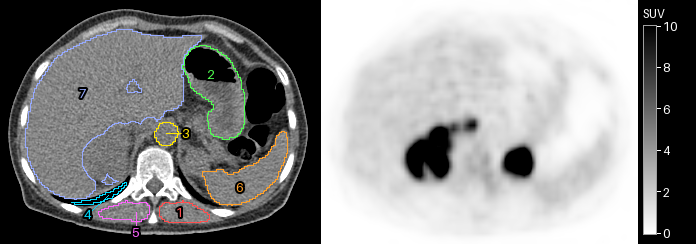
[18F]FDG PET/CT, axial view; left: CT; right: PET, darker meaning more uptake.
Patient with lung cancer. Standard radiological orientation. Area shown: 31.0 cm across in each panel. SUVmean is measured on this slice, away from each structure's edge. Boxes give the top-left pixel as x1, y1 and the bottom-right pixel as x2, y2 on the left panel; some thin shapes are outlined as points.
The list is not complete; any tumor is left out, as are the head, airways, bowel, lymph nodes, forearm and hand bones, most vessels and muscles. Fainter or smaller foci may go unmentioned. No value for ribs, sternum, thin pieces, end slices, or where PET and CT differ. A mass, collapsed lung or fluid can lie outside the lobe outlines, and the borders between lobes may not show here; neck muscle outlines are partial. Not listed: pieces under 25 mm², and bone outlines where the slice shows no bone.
Lower chest and upper abdomen.
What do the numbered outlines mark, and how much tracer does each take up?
1: left paraspinal muscles, mean SUV 0.8
2: stomach with its contents, mean SUV 1.1
3: aorta, mean SUV 1.7
4: lower lobe of the right lung
5: right paraspinal muscles, mean SUV 0.8
6: spleen, mean SUV 2.0
7: liver
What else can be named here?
Lower lobe of the left lung: x1=182 y1=177 x2=206 y2=202
Pancreas: x1=191 y1=114 x2=209 y2=134 and x1=213 y1=143 x2=223 y2=154
Portal or splenic vein: x1=127 y1=80 x2=137 y2=91
Vertebrae (parts of two levels): x1=131 y1=148 x2=177 y2=199 and x1=150 y1=214 x2=157 y2=222; mean SUV 2.8
Right ribs: x1=36 y1=62 x2=47 y2=77 and x1=22 y1=106 x2=27 y2=124 and x1=22 y1=158 x2=33 y2=181 and x1=111 y1=178 x2=136 y2=202 and x1=62 y1=203 x2=80 y2=211
Left ribs: x1=276 y1=68 x2=287 y2=84 and x1=288 y1=109 x2=295 y2=127 and x1=281 y1=154 x2=294 y2=181 and x1=172 y1=178 x2=190 y2=198 and x1=213 y1=209 x2=233 y2=216
There is increased uptake at x1=82 y1=117 x2=157 y2=182 and x1=180 y1=143 x2=213 y2=179 (highest among them: peak above the display maximum of SUV 10).